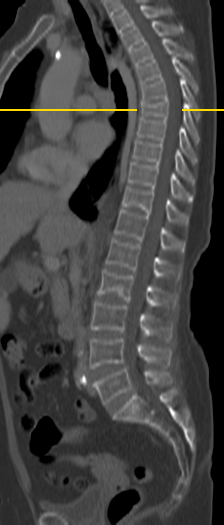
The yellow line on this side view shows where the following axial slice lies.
Level: T7.
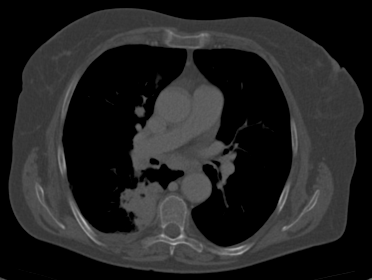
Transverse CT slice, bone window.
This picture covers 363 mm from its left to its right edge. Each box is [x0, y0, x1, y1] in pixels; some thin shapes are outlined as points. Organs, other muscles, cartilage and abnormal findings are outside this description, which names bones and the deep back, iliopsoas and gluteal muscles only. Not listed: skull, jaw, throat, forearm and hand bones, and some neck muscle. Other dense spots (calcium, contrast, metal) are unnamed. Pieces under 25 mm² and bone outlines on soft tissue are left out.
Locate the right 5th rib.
At [62, 82, 76, 119].
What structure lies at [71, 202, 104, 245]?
Right 7th rib.
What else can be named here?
Part of T6: [169, 246, 174, 253]
Left 5th rib: [291, 122, 296, 155]
Left scapula: [283, 191, 318, 229]
Right scapula: [35, 184, 64, 227]
T7 vertebra: outline 169,196 179,197 185,203 187,211 182,230 186,236 201,243 201,252 184,242 157,241 147,247 143,245 143,240 162,233 171,239 180,235 179,225 174,222 162,227 160,205
Sternum: [167, 32, 203, 48]
Right deep back muscles: [134, 243, 167, 256]
Left 7th rib: [209, 245, 250, 255]
Left deep back muscles: [177, 246, 205, 259]
Left 6th rib: [277, 185, 288, 213]
Right 6th rib: [58, 148, 65, 175]